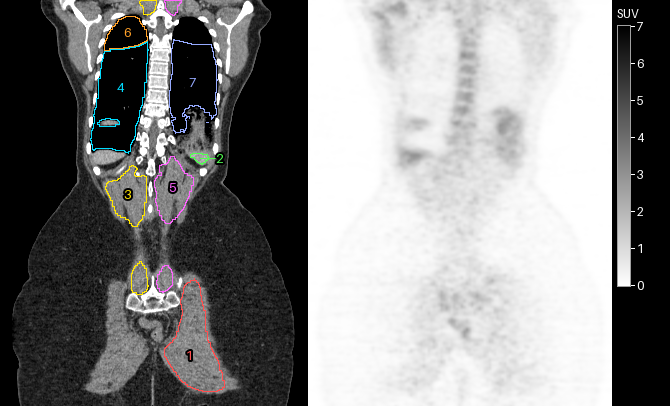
18F-FDG PET/CT, coronal view; CT on the left, PET in inverted gray scale on the right.
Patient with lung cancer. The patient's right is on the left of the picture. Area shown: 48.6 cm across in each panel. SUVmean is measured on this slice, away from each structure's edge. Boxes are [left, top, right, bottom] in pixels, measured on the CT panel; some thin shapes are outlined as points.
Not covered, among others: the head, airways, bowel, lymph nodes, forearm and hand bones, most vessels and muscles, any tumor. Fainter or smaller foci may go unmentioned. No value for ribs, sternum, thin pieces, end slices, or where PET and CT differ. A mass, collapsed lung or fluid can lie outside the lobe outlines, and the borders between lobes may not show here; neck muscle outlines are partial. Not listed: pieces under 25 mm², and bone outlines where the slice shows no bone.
The plane lies in the back part of the trunk.
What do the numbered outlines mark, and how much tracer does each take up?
1: left gluteus maximus, SUVmean about 0.8
2: spleen
3: right deep back muscles, SUVmean about 0.9
4: right lower lobe, SUVmean about 0.4, well below the liver
5: left deep back muscles, SUVmean about 0.8
6: right upper lobe, SUVmean about 0.4, well below the liver
7: left lower lobe, SUVmean about 0.5, well below the liver
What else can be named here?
Liver: [94, 150, 122, 163]; SUVmean about 2.5
Left upper lobe: [173, 18, 210, 43]; SUVmean about 0.4, well below the liver
Right gluteus maximus: [90, 283, 142, 391]; SUVmean about 0.8
Left ilium: [178, 278, 180, 284]
Sacrum: [126, 282, 178, 312]; SUVmean about 1.4
Left scapula: outline 245,1 251,4 252,10 230,29 229,65 226,72 228,30 223,24 220,25 217,19 219,18 225,24 232,23 241,11; SUVmean about 0.6
Right scapula: outline 60,0 74,0 73,4 87,20 94,20 98,16 100,17 97,22 90,24 86,36 90,70 87,63 84,24 76,17 71,6 67,4 63,8
Vertebrae (parts of 14 levels): [157, 1, 163, 7] and [150, 9, 170, 18] and [147, 19, 156, 26] and [164, 19, 172, 27] and [151, 34, 169, 47] and [149, 49, 168, 60] and [149, 62, 167, 74] and [148, 75, 167, 88] and [147, 89, 166, 102] and [145, 103, 164, 115] and [143, 117, 150, 127] and [159, 119, 163, 127] and [140, 132, 147, 154] and [156, 133, 167, 155] and [136, 156, 142, 163] and [161, 156, 165, 163] and [145, 160, 154, 174] and [148, 182, 151, 195] and [148, 205, 151, 211]; SUVmean about 2.1
Right ribs: [112, 13, 124, 18] and [143, 20, 146, 23] and [103, 24, 111, 31] and [148, 32, 151, 38] and [98, 38, 104, 47] and [96, 54, 101, 63] and [95, 71, 99, 78] and [93, 93, 95, 103] and [140, 115, 142, 123] and [89, 116, 92, 125] and [136, 133, 140, 139] and [87, 143, 90, 153] and [94, 166, 99, 174]
Left ribs: [197, 17, 207, 22] and [172, 20, 177, 25] and [209, 29, 215, 35] and [169, 33, 171, 38] and [213, 42, 218, 50] and [216, 59, 221, 65] and [218, 73, 221, 80] and [216, 93, 219, 104] and [165, 117, 169, 125] and [215, 118, 218, 127] and [167, 136, 175, 144] and [213, 143, 217, 153] and [199, 168, 205, 174]